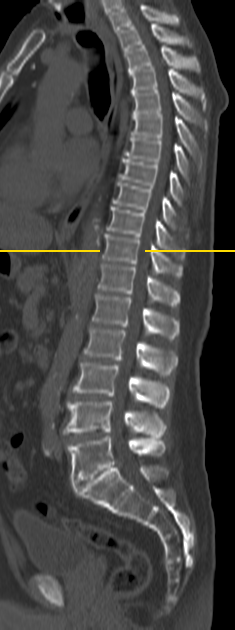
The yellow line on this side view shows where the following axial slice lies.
The line crosses the T11 vertebral body.
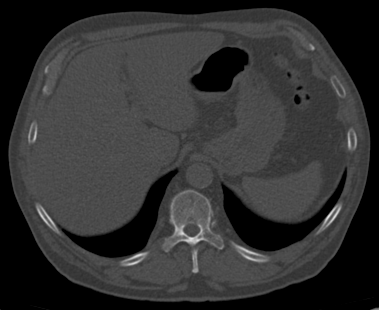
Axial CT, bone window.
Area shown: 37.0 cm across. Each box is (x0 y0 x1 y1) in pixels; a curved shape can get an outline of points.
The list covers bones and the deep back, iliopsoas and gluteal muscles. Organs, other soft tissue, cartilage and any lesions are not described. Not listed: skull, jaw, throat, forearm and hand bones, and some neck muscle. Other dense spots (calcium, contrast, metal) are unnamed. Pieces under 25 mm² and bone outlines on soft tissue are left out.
Part of T10: (192 250 198 272). T11 vertebra: (163 190 224 251). Left 8th rib: (331 75 344 97). Left 9th rib: (348 127 356 149). Left 10th rib at (317 202 341 234). Left 11th rib: (232 244 270 261). Right 9th rib: (28 121 36 141). Right 10th rib: (35 202 59 234). Right 11th rib at (119 253 147 266). Left deep back muscles at (200 247 256 281). The right deep back muscles are at (132 247 188 281).